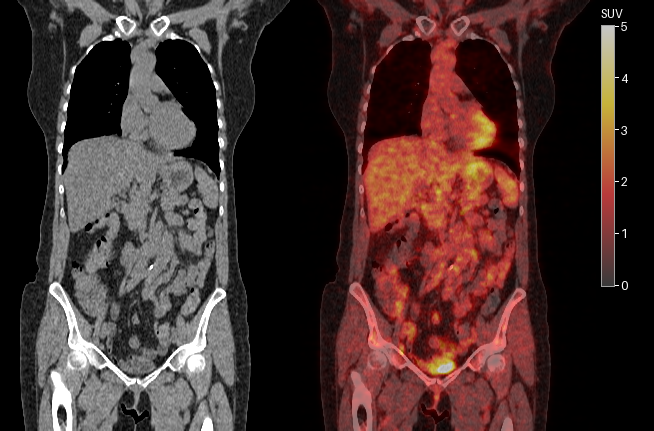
PET/CT with FDG, coronal view; left: CT; right: fused PET/CT.
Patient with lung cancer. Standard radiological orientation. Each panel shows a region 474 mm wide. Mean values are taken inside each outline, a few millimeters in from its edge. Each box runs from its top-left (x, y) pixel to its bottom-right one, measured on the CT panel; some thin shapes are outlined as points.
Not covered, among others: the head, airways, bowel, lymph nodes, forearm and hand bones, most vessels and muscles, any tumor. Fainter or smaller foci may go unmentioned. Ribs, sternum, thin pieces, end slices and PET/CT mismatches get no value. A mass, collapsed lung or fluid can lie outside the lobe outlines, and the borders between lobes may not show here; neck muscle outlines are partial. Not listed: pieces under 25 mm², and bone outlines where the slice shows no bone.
The plane lies in the middle of the trunk.
| Structure | Location | Uptake |
|---|---|---|
| urinary bladder | (118, 356) to (153, 374) | peak above SUV 5, the top of the scale |
| liver | (63, 137) to (174, 231) | SUVmean 2.2 |
| left lower lobe | (173, 133) to (219, 177) | SUVmean 0.6 |
| right lower lobe | outline (90, 126) (104, 126) (117, 134) (102, 134) (101, 136) (91, 136) (90, 138) (74, 141) (66, 150) (66, 158) (64, 159) (62, 170) (64, 133) | SUVmean 0.3 |
| right middle lobe | (64, 94) to (125, 134) | SUVmean 0.4 |
| left upper lobe | (156, 39) to (217, 138) | SUVmean 0.4 |
| right upper lobe | (70, 39) to (129, 96) | SUVmean 0.4 |
| pancreas | (125, 199) to (148, 231) and (163, 191) to (188, 209) | SUVmean 2.1 |
| spleen | (194, 167) to (217, 207) | SUVmean 2.3 |
| stomach | (158, 161) to (192, 192) | SUVmean 2.7; in or next to it: peak SUV 4.0 in this picture |
| myocardium | outline (164, 101) (178, 103) (181, 110) (185, 112) (195, 126) (193, 140) (183, 149) (168, 149) (154, 140) (151, 134) (152, 120) (155, 132) (170, 144) (181, 144) (189, 138) (189, 124) (174, 108) (161, 104) | SUVmean 1.5 |
| right atrium | (119, 97) to (148, 138) | SUVmean 1.6 |
| left ventricle | (151, 103) to (189, 143) | SUVmean 2.2 |
| aorta | (131, 54) to (156, 111) and (150, 227) to (172, 273) | SUVmean 1.7 |
| left common iliac artery | (145, 274) to (155, 286) | - |
| left iliac artery | (172, 328) to (174, 331) | - |
| right iliac artery | outline (143, 270) (150, 270) (151, 273) (149, 276) (144, 276) (139, 280) (133, 288) (125, 291) (126, 285) (132, 275) (139, 274) | SUVmean 1.8 |
| left external iliac vein | (170, 332) to (175, 342) | - |
| right external iliac vein | (99, 328) to (106, 338) | - |
| inferior vena cava | (135, 257) to (147, 269) | - |
| portal and splenic vein | (128, 193) to (137, 201) and (121, 191) to (125, 196) | - |
| pulmonary artery | (149, 75) to (163, 91) | SUVmean 1.4 |
| left gluteus medius | (213, 302) to (232, 361) | SUVmean 1.2 |
| right gluteus medius | (36, 305) to (55, 368) | SUVmean 0.9 |
| left gluteus minimus | (206, 309) to (216, 346) and (215, 352) to (221, 364) | SUVmean 1.1 |
| right gluteus minimus | (54, 300) to (66, 349) | SUVmean 1.0 |
| left iliopsoas | outline (209, 296) (191, 338) (186, 342) (177, 342) (175, 336) (177, 315) (181, 315) (183, 321) (188, 322) and (190, 371) to (210, 396) | SUVmean 1.0 |
| right iliopsoas | (71, 304) to (100, 342) and (68, 375) to (78, 396) | SUVmean 1.0 |
| left ilium, acetabulum and superior pubic ramus | outline (217, 287) (221, 287) (225, 295) (209, 311) (204, 330) (205, 342) (203, 348) (192, 349) (178, 370) (172, 370) (169, 366) (161, 368) (172, 352) (181, 345) (193, 340) (201, 317) | SUVmean 1.5 |
| left pubic bone | outline (157, 369) (159, 370) (155, 375) (155, 378) (149, 381) (145, 387) (142, 387) (138, 383) (138, 379) (147, 377) | SUVmean 1.3 |
| right hip bone | outline (53, 281) (59, 283) (66, 296) (80, 336) (100, 350) (106, 359) (117, 367) (121, 373) (124, 373) (126, 377) (134, 379) (134, 383) (126, 385) (108, 366) (97, 368) (80, 351) (70, 348) (68, 344) (70, 330) (67, 315) (62, 304) (49, 291) | SUVmean 1.5 |
| left clavicle | (151, 17) to (168, 35) | SUVmean 0.7 |
| right clavicle | (116, 17) to (134, 35) | SUVmean 0.6 |
| left femur | (187, 352) to (204, 372) and (201, 416) to (212, 430) | SUVmean 0.8 |
| right femur | (51, 371) to (71, 430) and (67, 349) to (86, 370) | SUVmean 0.8 |
| right ribs | (102, 36) to (113, 40) and (86, 45) to (92, 53) and (72, 66) to (75, 72) and (67, 84) to (70, 93) and (63, 103) to (67, 110) and (60, 122) to (64, 130) and (58, 142) to (61, 153) and (58, 167) to (59, 173) and (59, 186) to (62, 192) and (60, 208) to (63, 215) | - |
| left ribs | (170, 34) to (178, 38) and (195, 45) to (199, 51) and (207, 64) to (211, 72) and (214, 82) to (216, 89) and (217, 99) to (219, 108) and (217, 120) to (221, 126) and (218, 139) to (222, 147) and (219, 159) to (222, 168) and (220, 184) to (223, 190) and (219, 206) to (222, 215) | - |
On PET there is increased uptake at (135, 362) to (152, 372), in or next to the urinary bladder (peak above SUV 5, the top of the scale).